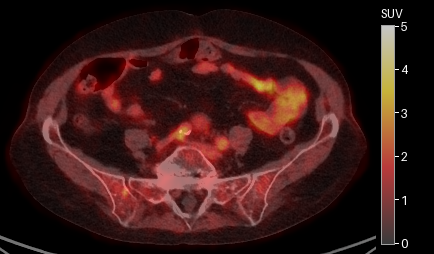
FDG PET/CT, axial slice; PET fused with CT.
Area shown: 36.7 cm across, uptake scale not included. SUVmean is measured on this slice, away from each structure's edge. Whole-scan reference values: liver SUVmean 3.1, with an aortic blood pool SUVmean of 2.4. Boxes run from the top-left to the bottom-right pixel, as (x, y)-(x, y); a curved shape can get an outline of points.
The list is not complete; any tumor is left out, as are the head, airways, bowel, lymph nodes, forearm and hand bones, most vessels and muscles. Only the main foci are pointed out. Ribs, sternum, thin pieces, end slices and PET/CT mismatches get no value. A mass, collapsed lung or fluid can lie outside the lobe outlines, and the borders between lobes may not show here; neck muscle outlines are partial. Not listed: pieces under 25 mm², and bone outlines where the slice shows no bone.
Pelvis.
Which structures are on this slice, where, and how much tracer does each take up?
Left iliac artery at (215, 136)-(228, 149). Right common iliac artery: (177, 123)-(190, 136). Left iliac vein: (196, 142)-(221, 159). The right common iliac vein is at (156, 136)-(173, 150). The left deep back muscles are at (197, 210)-(236, 230), SUVmean 0.9. Right deep back muscles (138, 209)-(182, 231): SUVmean 0.9. The left gluteus maximus is at (271, 200)-(282, 209). Right gluteus maximus: (98, 203)-(108, 213). The left gluteus medius is at outline (328, 140) (332, 146) (326, 158) (279, 196) (272, 197) (271, 191) (277, 180) (303, 156), SUVmean 0.8. Right gluteus medius outline (49, 147) (68, 156) (92, 176) (102, 186) (108, 200) (69, 177) (51, 158): SUVmean 0.8. Left psoas, (228, 127)-(251, 151), SUVmean 1.0. Left iliacus: outline (298, 144) (302, 144) (302, 146) (286, 161) (269, 168) (261, 168) (265, 163) (279, 157). Right psoas (125, 130)-(149, 154): SUVmean 0.7. Right iliacus: (84, 156)-(115, 171). Left ilium, outline (331, 112) (337, 119) (335, 135) (300, 155) (276, 176) (266, 194) (266, 205) (259, 221) (251, 224) (240, 207) (239, 199) (250, 186) (253, 175) (279, 168) (290, 161) (317, 137) (324, 117), SUVmean 1.1. Right ilium, outline (47, 117) (55, 122) (61, 140) (70, 150) (92, 167) (124, 179) (136, 204) (126, 225) (113, 213) (112, 200) (103, 184) (79, 161) (45, 139) (43, 125), SUVmean 1.3. Sacrum (128, 174)-(250, 226): SUVmean 1.2. Vertebra, (158, 146)-(215, 174), SUVmean 1.0.